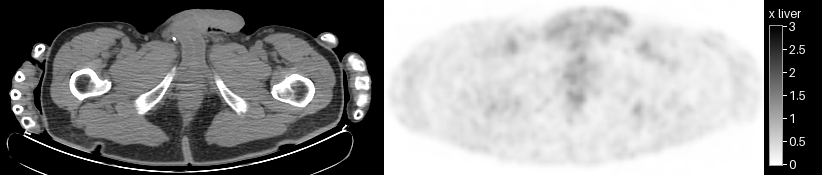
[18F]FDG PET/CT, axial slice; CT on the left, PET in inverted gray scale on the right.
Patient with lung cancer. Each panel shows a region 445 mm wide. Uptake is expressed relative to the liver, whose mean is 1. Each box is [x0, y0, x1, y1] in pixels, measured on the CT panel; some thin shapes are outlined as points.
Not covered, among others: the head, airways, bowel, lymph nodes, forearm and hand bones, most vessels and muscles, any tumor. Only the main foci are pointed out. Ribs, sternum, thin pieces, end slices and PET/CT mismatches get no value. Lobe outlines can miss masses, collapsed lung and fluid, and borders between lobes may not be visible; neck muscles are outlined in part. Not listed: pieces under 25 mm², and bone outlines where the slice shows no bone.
The slice passes through the pelvis.
Left gluteus maximus [208, 113, 295, 145]: mean uptake 0.3 times the liver's. Right gluteus maximus [74, 106, 165, 144]: mean uptake 0.3 times the liver's. The left inferior pubic (ischiopubic) ramus and ischium are at outline 213,75 216,75 231,92 245,102 246,110 243,113 238,114 226,102, mean uptake 0.3 times the liver's. Right inferior pubic (ischiopubic) ramus and ischium outline 173,69 174,74 160,99 148,110 139,113 135,106 136,99 156,87: mean uptake 0.3 times the liver's. Left femur, [272, 74, 314, 107], mean uptake 0.2 times the liver's. Right femur [69, 68, 109, 99]: mean uptake 0.3 times the liver's.